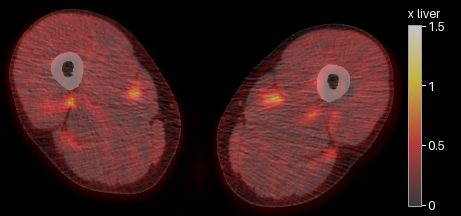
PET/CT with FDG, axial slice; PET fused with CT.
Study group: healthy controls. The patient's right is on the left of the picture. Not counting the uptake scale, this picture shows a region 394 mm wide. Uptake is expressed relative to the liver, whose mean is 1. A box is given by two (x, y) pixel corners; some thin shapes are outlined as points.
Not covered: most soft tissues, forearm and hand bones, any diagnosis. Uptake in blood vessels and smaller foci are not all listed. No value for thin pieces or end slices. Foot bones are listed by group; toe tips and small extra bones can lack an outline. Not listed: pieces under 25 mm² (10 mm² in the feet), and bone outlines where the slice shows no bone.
Thigh level.
Left femur (317, 64)-(349, 101): about 0.1 x liver. The right femur is at (51, 52)-(83, 89), about 0.1 x liver.